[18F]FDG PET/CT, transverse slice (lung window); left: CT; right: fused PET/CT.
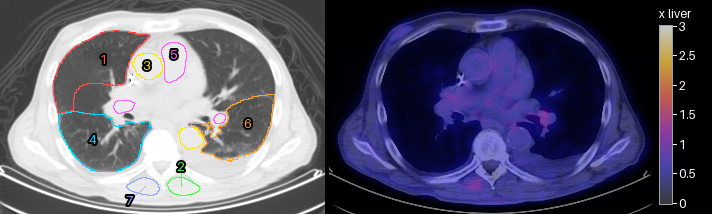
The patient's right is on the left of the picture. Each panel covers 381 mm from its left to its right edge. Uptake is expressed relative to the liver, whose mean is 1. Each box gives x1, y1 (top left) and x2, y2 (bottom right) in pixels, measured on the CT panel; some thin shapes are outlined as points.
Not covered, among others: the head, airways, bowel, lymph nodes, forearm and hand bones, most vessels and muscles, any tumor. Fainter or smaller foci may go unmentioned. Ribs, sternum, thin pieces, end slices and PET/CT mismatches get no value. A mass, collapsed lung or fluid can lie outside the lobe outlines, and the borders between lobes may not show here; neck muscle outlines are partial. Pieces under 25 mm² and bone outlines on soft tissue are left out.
The slice passes through the chest.
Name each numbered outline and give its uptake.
1: right upper lobe, mean uptake 0.2 times the liver's
2: left deep back muscles, mean uptake 0.5 times the liver's
3: aorta, mean uptake 0.6 times the liver's
4: right lower lobe, mean uptake 0.3 times the liver's
5: pulmonary artery, mean uptake 0.7 times the liver's
6: left lower lobe, mean uptake 0.2 times the liver's
7: right deep back muscles, mean uptake 0.9 times the liver's
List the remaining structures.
Right middle lobe: x1=74 y1=84 x2=113 y2=113
Left upper lobe: x1=177 y1=29 x2=275 y2=111; mean uptake 0.2 times the liver's
Left atrium: x1=157 y1=97 x2=173 y2=110
Left scapula: outline 297,138 299,142 292,151 282,154 267,166 262,165 288,142
Right scapula: outline 25,139 38,143 53,160 64,167 57,167 45,156 32,151 26,145
Sternum: x1=146 y1=20 x2=176 y2=31
Vertebrae (parts of two levels): x1=147 y1=132 x2=175 y2=160 and x1=147 y1=166 x2=156 y2=172 and x1=165 y1=166 x2=175 y2=173 and x1=148 y1=171 x2=175 y2=184
Right ribs: x1=72 y1=31 x2=96 y2=44 and x1=47 y1=64 x2=56 y2=85 and x1=48 y1=105 x2=57 y2=123 and x1=57 y1=140 x2=72 y2=165 and outline 145,157 148,160 146,168 127,180 111,183 97,181 99,178 128,172 141,164
Left ribs: x1=230 y1=29 x2=255 y2=42 and x1=270 y1=62 x2=280 y2=84 and x1=272 y1=104 x2=281 y2=125 and outline 265,144 268,144 268,148 263,158 245,174 248,167 247,164 and outline 178,155 180,162 192,171 218,181 210,183 195,180 175,165 174,159